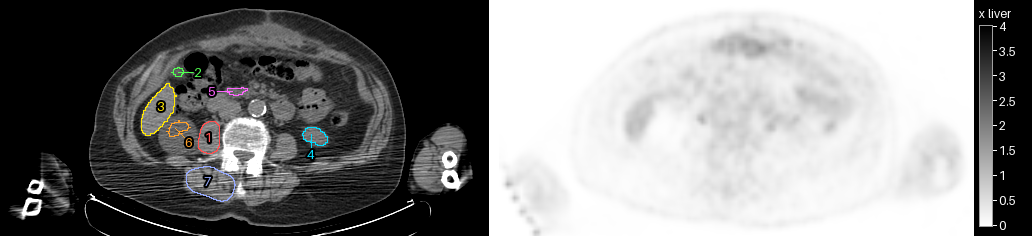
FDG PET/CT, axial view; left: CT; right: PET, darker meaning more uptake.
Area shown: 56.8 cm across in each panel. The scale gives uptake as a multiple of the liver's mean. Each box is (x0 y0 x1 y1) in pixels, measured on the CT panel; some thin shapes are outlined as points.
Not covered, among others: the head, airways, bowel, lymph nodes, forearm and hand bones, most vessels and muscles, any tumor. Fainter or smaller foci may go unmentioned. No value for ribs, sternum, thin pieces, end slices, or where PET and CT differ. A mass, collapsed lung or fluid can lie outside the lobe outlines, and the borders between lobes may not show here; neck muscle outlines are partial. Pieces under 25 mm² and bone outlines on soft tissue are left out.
Abdomen.
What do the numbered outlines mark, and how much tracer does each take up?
1: right psoas muscle, about 0.2 x liver
2: gallbladder
3: liver, mean uptake on this slice 0.8 times the whole liver's mean
4: left kidney
5: pancreas
6: right kidney
7: right paraspinal muscles, about 0.3 x liver
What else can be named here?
Aorta: (247 99 265 115); about 0.8 x liver
IVC: (219 101 240 117); about 0.6 x liver
Left paraspinal muscles: (246 170 295 204); about 0.3 x liver
Left psoas muscle: (273 134 295 159); about 0.2 x liver
Vertebrae (parts of two levels): (199 119 267 175) and (228 162 237 170) and (247 164 254 173) and (237 186 243 193); about 0.6 x liver